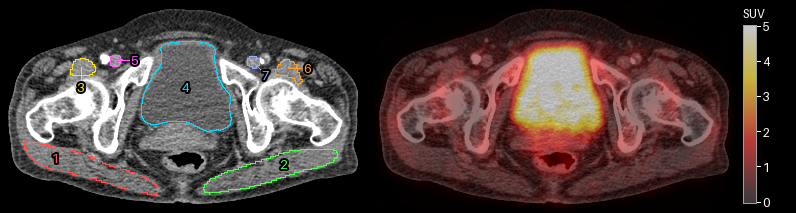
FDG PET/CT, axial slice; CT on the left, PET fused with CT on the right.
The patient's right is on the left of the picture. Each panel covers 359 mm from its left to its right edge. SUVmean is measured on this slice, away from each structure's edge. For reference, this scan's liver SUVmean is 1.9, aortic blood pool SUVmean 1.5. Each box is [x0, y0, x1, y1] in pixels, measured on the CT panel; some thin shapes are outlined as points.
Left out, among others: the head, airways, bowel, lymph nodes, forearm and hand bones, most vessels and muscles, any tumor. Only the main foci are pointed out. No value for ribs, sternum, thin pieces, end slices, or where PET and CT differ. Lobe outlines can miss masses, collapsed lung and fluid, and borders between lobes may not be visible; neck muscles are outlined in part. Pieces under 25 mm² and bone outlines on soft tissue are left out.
Pelvic level.
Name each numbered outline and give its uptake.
1: right gluteus maximus, SUVmean 0.5
2: left gluteus maximus, SUVmean 0.5
3: right iliopsoas, SUVmean 0.8
4: urinary bladder, peak above SUV 5, the top of the scale
5: right femoral vein
6: left iliopsoas, SUVmean 0.7
7: left femoral vein
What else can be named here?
Left femoral artery: [260, 53, 269, 63]
Right femoral artery: [100, 53, 108, 63]
Left acetabulum, superior pubic ramus and ischium: outline 219,58 258,78 258,85 250,92 249,103 273,123 272,136 261,151 248,148 241,89 235,83 222,80 217,63; SUVmean 1.0
Right acetabulum, superior pubic ramus and ischium: outline 145,57 154,57 154,63 143,85 130,83 124,89 117,146 112,153 105,153 96,148 93,124 107,109 114,111 116,108 118,95 112,84; SUVmean 1.0
Left femur: [256, 78, 342, 145]; SUVmean 0.6
Right femur: [25, 79, 108, 142]; SUVmean 0.7